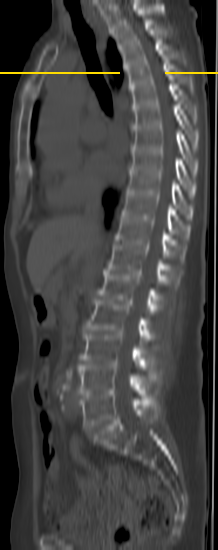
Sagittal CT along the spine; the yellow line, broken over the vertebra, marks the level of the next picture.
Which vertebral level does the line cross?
Level: T4.
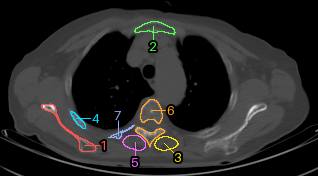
Transverse CT slice, bone window.
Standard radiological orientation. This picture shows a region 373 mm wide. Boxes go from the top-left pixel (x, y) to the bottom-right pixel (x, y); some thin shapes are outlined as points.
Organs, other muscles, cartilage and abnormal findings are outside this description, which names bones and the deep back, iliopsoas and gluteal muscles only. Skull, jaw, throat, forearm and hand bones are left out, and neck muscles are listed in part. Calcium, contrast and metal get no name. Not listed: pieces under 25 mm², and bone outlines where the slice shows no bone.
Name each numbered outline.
1: right scapula
2: sternum
3: left deep back muscles
4: right 4th rib
5: right deep back muscles
6: T4 vertebra
7: right 5th rib
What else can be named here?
Left 2nd rib: (220, 53) to (232, 73)
Left 3rd rib: (229, 92) to (236, 110)
Left 4th rib: (194, 126) to (217, 137)
Right 2nd rib: (82, 31) to (105, 55)
Right 3rd rib: (65, 77) to (71, 95)
Left scapula: outline (258, 102) (264, 103) (266, 108) (255, 114) (239, 134) (236, 141) (238, 148) (234, 152) (227, 153) (221, 146) (212, 146) (206, 150) (204, 148) (208, 139) (233, 131) (243, 121) (249, 107)